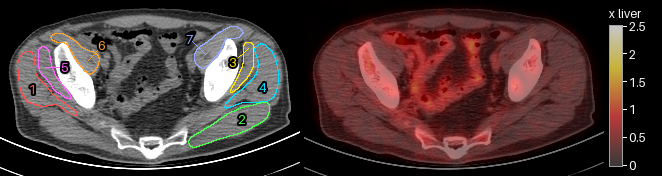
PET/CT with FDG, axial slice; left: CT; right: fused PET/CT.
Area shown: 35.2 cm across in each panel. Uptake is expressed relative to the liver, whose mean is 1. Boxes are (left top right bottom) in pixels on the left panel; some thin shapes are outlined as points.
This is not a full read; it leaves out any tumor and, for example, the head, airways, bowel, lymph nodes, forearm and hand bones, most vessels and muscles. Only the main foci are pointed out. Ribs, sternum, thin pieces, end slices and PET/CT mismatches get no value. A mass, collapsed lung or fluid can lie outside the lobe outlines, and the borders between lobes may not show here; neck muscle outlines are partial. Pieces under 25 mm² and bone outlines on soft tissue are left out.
Pelvis.
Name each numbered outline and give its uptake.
1: right gluteus medius, about 0.4 x liver
2: left gluteus maximus, about 0.3 x liver
3: left gluteus minimus, about 0.3 x liver
4: left gluteus medius, about 0.3 x liver
5: right gluteus minimus, about 0.4 x liver
6: right iliopsoas muscle, about 0.4 x liver
7: left iliopsoas muscle, about 0.3 x liver
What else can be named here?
Left iliac artery: (185 53 192 60)
Right iliac artery: (103 53 108 58)
Left iliac vein: (187 60 194 70)
Right iliac vein: (101 59 108 68)
Right gluteus maximus: outline 28,103 53,109 79,126 108,137 115,144 116,150 108,151 59,138 41,125 30,111; about 0.3 x liver
Left iliac bone: (204 39 237 101); about 0.6 x liver
Right iliac bone: (54 42 94 107); about 0.8 x liver
Sacrum: (111 128 186 157); about 0.5 x liver